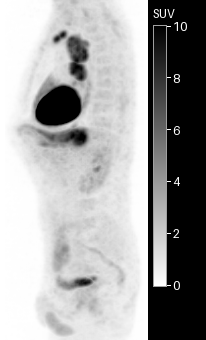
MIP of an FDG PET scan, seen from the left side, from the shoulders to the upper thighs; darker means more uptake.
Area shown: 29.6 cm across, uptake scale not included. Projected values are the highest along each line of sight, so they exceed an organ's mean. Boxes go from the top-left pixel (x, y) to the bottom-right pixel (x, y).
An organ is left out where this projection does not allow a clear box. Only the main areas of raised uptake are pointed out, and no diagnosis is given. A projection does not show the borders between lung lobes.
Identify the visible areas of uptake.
| Structure | Location | Uptake |
|---|---|---|
| heart | (30, 72) to (92, 128) | peak above the display maximum of SUV 10 |
| stomach with its contents | (16, 122) to (95, 165) | peak above the display maximum of SUV 10 |
| bladder | (54, 273) to (98, 295) | SUV up to 9.7 here |
| kidney region | (85, 135) to (116, 189) | SUV up to 5.5 here |
Increased uptake at the level of the chest covers (51, 29) to (91, 81) (peak above the display maximum of SUV 10).
Further increased uptake at (57, 246) to (68, 259) (SUV up to 4.6 here) lies outside the named organs, though on this projection it may overlap them.